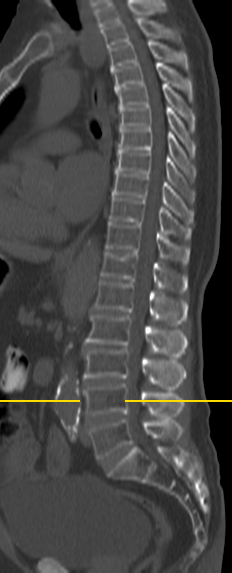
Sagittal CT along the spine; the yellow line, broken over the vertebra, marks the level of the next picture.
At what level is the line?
The line crosses the L4 vertebral body.
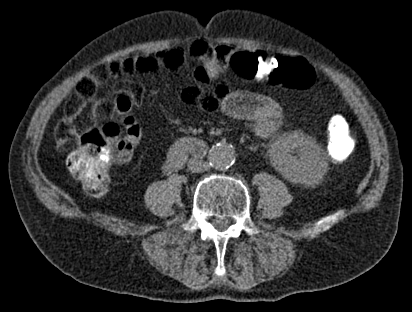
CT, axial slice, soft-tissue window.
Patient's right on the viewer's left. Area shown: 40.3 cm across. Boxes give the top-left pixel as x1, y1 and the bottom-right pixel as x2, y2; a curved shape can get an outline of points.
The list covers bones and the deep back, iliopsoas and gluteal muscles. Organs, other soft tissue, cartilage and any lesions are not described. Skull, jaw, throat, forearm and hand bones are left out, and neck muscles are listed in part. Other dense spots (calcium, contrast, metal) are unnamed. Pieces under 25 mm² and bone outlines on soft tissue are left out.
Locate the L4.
At x1=182 y1=176 x2=257 y2=274.
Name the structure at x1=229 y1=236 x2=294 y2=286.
Left paraspinal muscles.
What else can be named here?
Left iliac bone: outline 338,210 343,210 343,214 330,223 328,228 321,229 312,235 304,234 304,230 312,227 319,219
Right psoas muscle: x1=147 y1=175 x2=181 y2=215
Right paraspinal muscles: x1=146 y1=235 x2=214 y2=285
Left psoas muscle: x1=256 y1=173 x2=288 y2=218